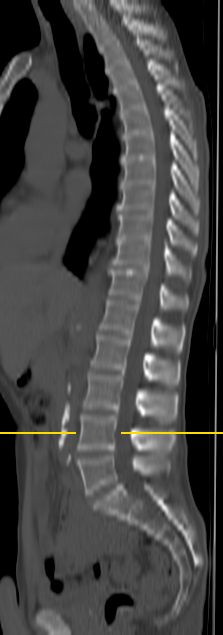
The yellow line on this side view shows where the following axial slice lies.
The line runs through the body of L4.
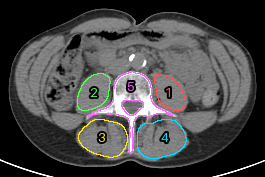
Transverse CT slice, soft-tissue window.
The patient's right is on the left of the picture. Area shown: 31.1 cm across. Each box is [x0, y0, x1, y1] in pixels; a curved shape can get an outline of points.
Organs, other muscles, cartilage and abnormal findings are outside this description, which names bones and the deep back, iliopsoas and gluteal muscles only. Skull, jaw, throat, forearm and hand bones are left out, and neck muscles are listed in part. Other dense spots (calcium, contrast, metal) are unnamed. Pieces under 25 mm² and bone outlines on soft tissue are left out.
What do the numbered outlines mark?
1: left psoas
2: right psoas
3: right deep back muscles
4: left deep back muscles
5: L4 vertebra